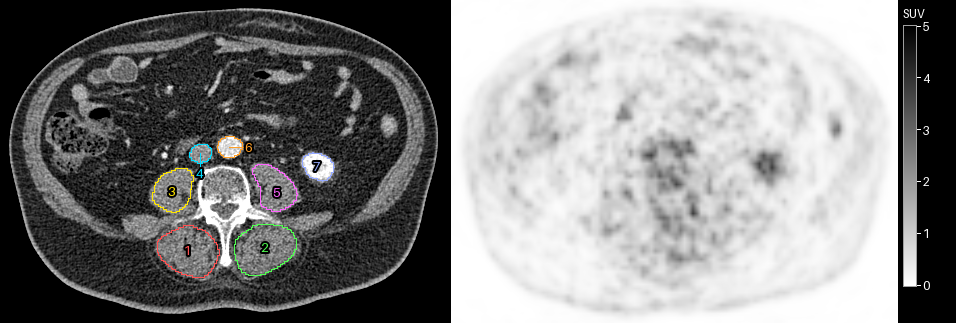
18F-FDG PET/CT, transverse slice; left: CT; right: PET, darker meaning more uptake.
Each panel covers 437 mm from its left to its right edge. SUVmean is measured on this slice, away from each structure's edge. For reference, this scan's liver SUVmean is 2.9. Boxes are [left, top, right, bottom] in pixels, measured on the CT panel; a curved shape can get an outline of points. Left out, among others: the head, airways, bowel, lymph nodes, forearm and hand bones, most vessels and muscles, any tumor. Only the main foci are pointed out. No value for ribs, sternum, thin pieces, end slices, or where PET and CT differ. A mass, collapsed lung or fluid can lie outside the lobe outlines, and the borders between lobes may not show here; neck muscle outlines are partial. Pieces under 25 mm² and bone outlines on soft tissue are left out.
Abdominal level.
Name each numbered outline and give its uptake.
1: right paraspinal muscles, mean SUV 0.9
2: left paraspinal muscles, mean SUV 1.0
3: right psoas muscle, mean SUV 1.0
4: IVC, mean SUV 2.6, similar to the liver
5: left psoas muscle, mean SUV 1.0
6: aorta, mean SUV 2.5, similar to the liver
7: left kidney, mean SUV 2.8, similar to the liver
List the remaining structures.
Vertebra: outline 219,166 240,170 248,183 249,205 271,218 247,216 243,222 235,224 229,235 229,265 226,266 221,263 221,235 216,226 207,223 203,216 193,217 199,206 198,183 202,174; mean SUV 1.8